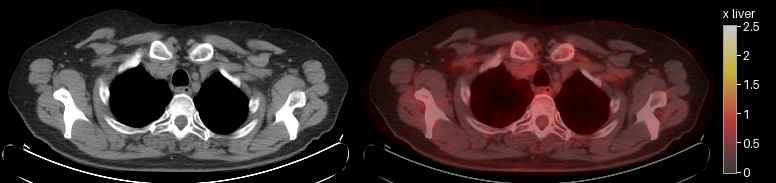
FDG PET/CT, transverse slice; CT on the left, PET fused with CT on the right.
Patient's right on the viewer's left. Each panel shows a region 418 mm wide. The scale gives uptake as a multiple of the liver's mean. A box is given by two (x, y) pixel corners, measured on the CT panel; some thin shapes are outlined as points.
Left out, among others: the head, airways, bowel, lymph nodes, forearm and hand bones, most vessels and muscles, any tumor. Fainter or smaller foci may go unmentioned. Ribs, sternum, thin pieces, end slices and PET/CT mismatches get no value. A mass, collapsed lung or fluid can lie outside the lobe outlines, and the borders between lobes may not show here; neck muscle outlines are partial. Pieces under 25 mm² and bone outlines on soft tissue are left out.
The slice passes through the thoracic inlet.
Left upper lobe, (193, 73)-(247, 133), mean uptake 0.3 times the liver's. The right upper lobe is at (110, 66)-(172, 127), mean uptake 0.3 times the liver's. Left deep back muscles (182, 135)-(207, 153): mean uptake 0.4 times the liver's. Right deep back muscles (145, 132)-(174, 151): mean uptake 0.3 times the liver's. The left clavicle is at (191, 45)-(213, 60), mean uptake 0.7 times the liver's. The right clavicle is at (148, 41)-(171, 59), mean uptake 0.6 times the liver's. The left scapula is at (276, 91)-(305, 138), mean uptake 0.4 times the liver's. The right scapula is at outline (60, 88) (69, 92) (86, 119) (80, 118) (73, 122) (70, 137) (65, 136) (65, 106) (54, 97) (54, 92), mean uptake 0.5 times the liver's. Vertebrae (parts of two levels) at (169, 94)-(194, 113) and outline (174, 113) (178, 113) (173, 119) (178, 130) (181, 131) (187, 125) (186, 114) (191, 114) (193, 123) (204, 131) (206, 139) (192, 132) (181, 137) (168, 130) (155, 134) (151, 132) (157, 125) (167, 122). Right ribs: (119, 54)-(138, 72) and (100, 88)-(109, 103) and outline (166, 110) (168, 116) (144, 132) (122, 132) (107, 119) (130, 128) (142, 129) (160, 118). The left ribs are at (220, 68)-(239, 86) and (249, 100)-(257, 112) and outline (197, 112) (202, 123) (216, 135) (229, 136) (255, 120) (256, 123) (249, 132) (239, 137) (215, 137) (212, 135) (208, 137) (206, 130) (195, 120) (194, 116).